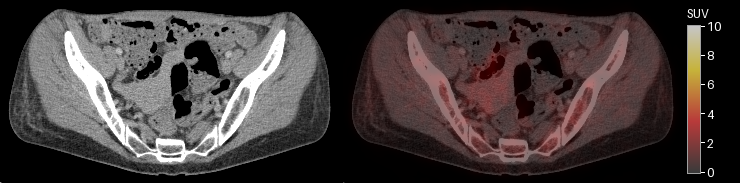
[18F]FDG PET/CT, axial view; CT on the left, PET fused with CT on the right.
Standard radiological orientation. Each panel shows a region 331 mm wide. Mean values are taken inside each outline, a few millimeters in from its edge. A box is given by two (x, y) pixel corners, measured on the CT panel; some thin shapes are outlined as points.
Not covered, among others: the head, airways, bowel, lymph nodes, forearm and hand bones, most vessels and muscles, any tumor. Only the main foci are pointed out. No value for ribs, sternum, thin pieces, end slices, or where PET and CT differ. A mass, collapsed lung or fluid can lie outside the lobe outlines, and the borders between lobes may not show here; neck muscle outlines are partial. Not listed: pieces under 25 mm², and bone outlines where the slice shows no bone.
Pelvic level.
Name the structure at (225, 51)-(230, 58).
Left iliac artery.
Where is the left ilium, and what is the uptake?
Outline (280, 29) (286, 33) (278, 64) (259, 83) (235, 132) (219, 144) (219, 122) (223, 111) (240, 82) (264, 61); SUVmean 1.3.
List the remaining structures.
Left gluteus medius: outline (302, 33) (309, 37) (313, 49) (309, 76) (289, 98) (266, 112) (253, 115) (262, 96) (293, 65); SUVmean 0.7
Left iliopsoas: outline (276, 22) (281, 23) (279, 32) (255, 70) (246, 76) (234, 72) (230, 64) (231, 53) (237, 49) (247, 53) (264, 39); SUVmean 0.6
Right gluteus maximus: outline (42, 93) (55, 97) (77, 114) (92, 120) (108, 136) (118, 140) (132, 158) (120, 155) (89, 135) (51, 118) (43, 105); SUVmean 0.6
Right iliac vein: (116, 57)-(124, 70)
Right iliac artery: (116, 48)-(122, 55)
Left gluteus minimus: outline (293, 31) (299, 33) (299, 39) (292, 64) (272, 84) (260, 88) (284, 56) (285, 40); SUVmean 0.7
Right gluteus minimus: outline (54, 28) (58, 28) (61, 34) (65, 59) (84, 83) (84, 93) (65, 78) (54, 61) (51, 50); SUVmean 0.8
Left iliac vein: (220, 59)-(230, 73)
Right gluteus medius: outline (40, 28) (47, 29) (47, 53) (56, 72) (93, 106) (96, 116) (43, 92) (37, 84) (31, 65) (31, 43); SUVmean 0.7
Sacrum: (125, 126)-(216, 161); SUVmean 1.3
Left gluteus maximus: outline (291, 100) (296, 100) (296, 112) (286, 124) (260, 133) (233, 149) (225, 149) (251, 123) (270, 116); SUVmean 0.6
Right iliopsoas: outline (68, 20) (73, 20) (91, 43) (99, 48) (109, 48) (115, 54) (115, 64) (109, 75) (97, 72) (86, 61); SUVmean 0.6
Right ilium: outline (65, 31) (72, 34) (82, 58) (106, 82) (124, 123) (124, 138) (114, 135) (97, 110) (85, 83) (68, 62); SUVmean 1.3